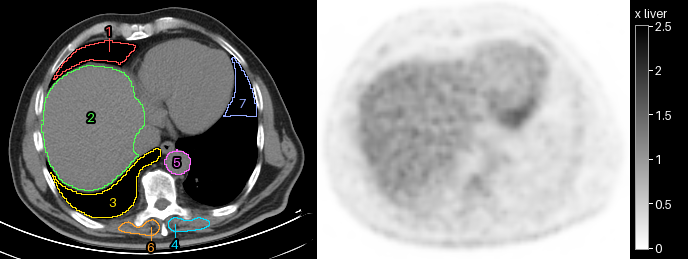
PET/CT with FDG, axial slice; CT on the left, PET in inverted gray scale on the right.
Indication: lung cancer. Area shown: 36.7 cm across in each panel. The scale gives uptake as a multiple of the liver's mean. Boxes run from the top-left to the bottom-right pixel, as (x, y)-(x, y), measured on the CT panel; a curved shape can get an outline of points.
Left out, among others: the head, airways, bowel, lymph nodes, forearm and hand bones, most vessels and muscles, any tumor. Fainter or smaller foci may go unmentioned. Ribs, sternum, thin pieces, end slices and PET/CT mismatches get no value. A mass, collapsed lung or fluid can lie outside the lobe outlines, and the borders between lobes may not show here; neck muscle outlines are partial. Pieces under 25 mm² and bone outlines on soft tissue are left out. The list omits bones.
Lower chest and upper abdomen.
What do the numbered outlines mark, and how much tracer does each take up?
1: right middle lobe, mean uptake 0.2 times the liver's
2: liver, mean uptake on this slice 1.0 times the whole liver's mean
3: right lower lobe, mean uptake 0.6 times the liver's
4: left deep back muscles, mean uptake 0.3 times the liver's
5: aorta, mean uptake 0.7 times the liver's
6: right deep back muscles, mean uptake 0.4 times the liver's
7: left upper lobe, mean uptake 0.2 times the liver's
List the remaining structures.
Left lower lobe: (178, 116)-(257, 206); mean uptake 0.3 times the liver's
Myocardium: outline (211, 50) (223, 53) (230, 61) (234, 73) (231, 94) (223, 112) (212, 125) (200, 132) (187, 133) (171, 121) (166, 100) (186, 67) (195, 58); mean uptake 0.8 times the liver's
Left ventricle: (176, 57)-(226, 123); mean uptake 0.9 times the liver's
Right ventricle: (138, 39)-(208, 103); mean uptake 0.7 times the liver's
Inferior vena cava: (134, 125)-(160, 155); mean uptake 0.8 times the liver's